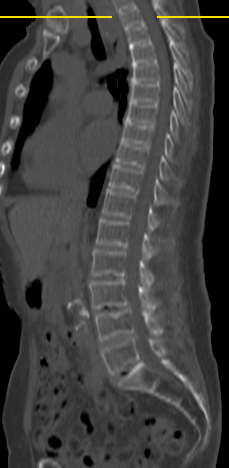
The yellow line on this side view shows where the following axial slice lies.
The slice is at T3.
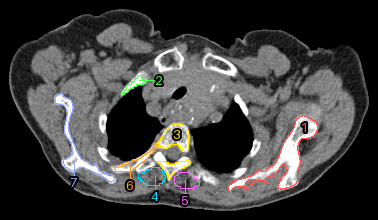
CT, axial slice, soft-tissue window.
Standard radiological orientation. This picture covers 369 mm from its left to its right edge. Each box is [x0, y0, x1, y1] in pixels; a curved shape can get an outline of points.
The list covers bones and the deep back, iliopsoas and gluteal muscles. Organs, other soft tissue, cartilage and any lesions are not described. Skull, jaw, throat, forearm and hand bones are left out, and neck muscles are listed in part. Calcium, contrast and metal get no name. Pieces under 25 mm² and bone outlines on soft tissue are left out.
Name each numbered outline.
1: left scapula
2: right 1st rib
3: T3 vertebra
4: right deep back muscles
5: left deep back muscles
6: right 4th rib
7: right scapula
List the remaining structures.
Part of T4: [137, 159, 153, 171] and [154, 152, 164, 160] and [191, 170, 199, 178]
Left 1st rib: [235, 96, 247, 115]
Left 2nd rib: [249, 139, 259, 155]
Left 3rd rib: [232, 169, 245, 177]
Left 4th rib: [202, 174, 214, 181]
Right 2nd rib: [100, 115, 105, 132]
Right 3rd rib: [98, 147, 108, 160]
Left clavicle: [203, 54, 236, 75]
Right clavicle: [153, 49, 183, 71]